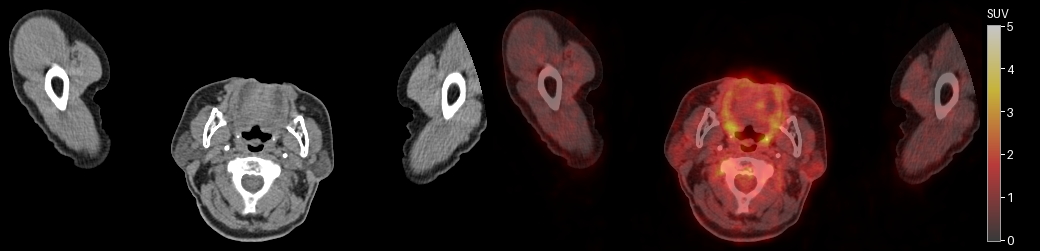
FDG PET/CT, transverse slice; left: CT; right: fused PET/CT.
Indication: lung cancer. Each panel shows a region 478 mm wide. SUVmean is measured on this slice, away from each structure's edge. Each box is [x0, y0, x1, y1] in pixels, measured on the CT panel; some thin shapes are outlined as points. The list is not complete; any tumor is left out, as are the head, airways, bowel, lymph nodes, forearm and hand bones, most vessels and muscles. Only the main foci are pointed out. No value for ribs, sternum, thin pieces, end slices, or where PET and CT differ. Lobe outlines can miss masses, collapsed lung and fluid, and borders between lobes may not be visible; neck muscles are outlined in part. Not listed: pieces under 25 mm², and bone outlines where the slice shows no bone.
Level of the upper cervical spine.
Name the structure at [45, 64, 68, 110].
Right humerus, mean SUV 0.5.
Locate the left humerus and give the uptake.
At [442, 71, 465, 119]; mean SUV 0.4.
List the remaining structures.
Cervical vertebra: [231, 157, 277, 212]; mean SUV 1.7
There is a focus of increased uptake at the level of the upper neck, right of the midline, in front of the spine (SUV up to 3.6 here), at [233, 124, 242, 130].